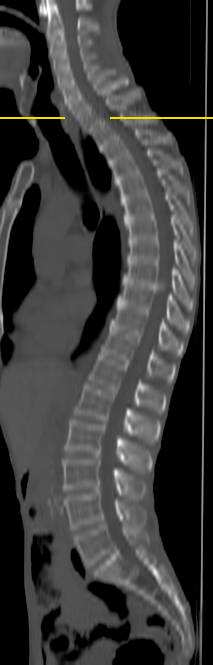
Sagittal CT along the spine; the yellow line, broken over the vertebra, marks the level of the next picture.
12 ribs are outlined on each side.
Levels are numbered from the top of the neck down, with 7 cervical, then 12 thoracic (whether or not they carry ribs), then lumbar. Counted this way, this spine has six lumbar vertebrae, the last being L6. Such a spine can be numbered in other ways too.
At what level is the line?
The line runs through the body of T1.
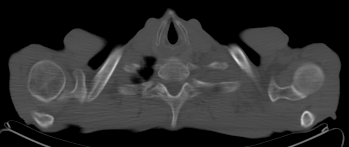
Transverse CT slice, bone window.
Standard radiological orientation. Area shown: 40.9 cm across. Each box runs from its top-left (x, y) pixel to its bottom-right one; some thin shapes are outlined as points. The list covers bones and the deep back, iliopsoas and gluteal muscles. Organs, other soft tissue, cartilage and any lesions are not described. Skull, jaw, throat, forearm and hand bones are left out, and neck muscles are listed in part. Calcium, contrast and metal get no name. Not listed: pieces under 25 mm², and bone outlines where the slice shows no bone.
| Structure | Location |
|---|---|
| part of C7 | (167, 58) to (176, 61) |
| T1 | (158, 61) to (189, 79) |
| part of T2 | outline (159, 83) (172, 96) (176, 96) (185, 83) (199, 92) (182, 103) (174, 126) (171, 106) (160, 97) (144, 95) |
| left rib 1 | (210, 62) to (227, 68) |
| left rib 2 | (192, 78) to (237, 91) |
| right rib 1 | (124, 63) to (139, 72) |
| right rib 2 | (121, 80) to (155, 94) |
| left clavicle | outline (234, 47) (245, 57) (254, 74) (254, 78) (250, 78) (247, 75) (232, 55) (231, 50) |
| right clavicle | outline (116, 51) (120, 51) (120, 56) (105, 84) (93, 99) (83, 103) (96, 75) |
| left humerus | (292, 62) to (324, 96) |
| right humerus | (27, 60) to (65, 102) |
| left scapula | (268, 81) to (304, 101) and (300, 110) to (315, 126) |
| right scapula | (56, 73) to (87, 104) and (32, 111) to (53, 127) |
| left paraspinal muscles | (180, 99) to (204, 122) |
| right paraspinal muscles | (143, 99) to (168, 120) |